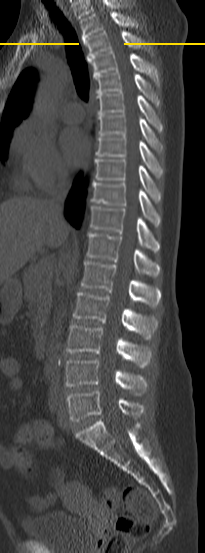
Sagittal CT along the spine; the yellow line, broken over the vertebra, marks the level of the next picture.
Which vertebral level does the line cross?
The line runs through the body of T3.
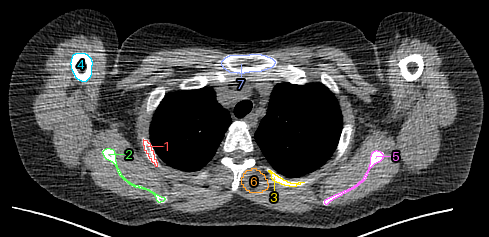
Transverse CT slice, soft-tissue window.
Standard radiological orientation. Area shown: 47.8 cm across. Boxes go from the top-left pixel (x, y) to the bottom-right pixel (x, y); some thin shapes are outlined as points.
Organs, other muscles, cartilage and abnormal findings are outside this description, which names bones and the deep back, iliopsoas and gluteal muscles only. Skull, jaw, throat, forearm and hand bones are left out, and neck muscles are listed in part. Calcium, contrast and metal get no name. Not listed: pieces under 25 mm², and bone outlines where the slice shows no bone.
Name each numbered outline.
1: right 3rd rib
2: right scapula
3: left 4th rib
4: right humerus
5: left scapula
6: left deep back muscles
7: sternum
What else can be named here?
T3 vertebra: (225, 122) to (253, 152) and (221, 159) to (254, 190)
Left 1st rib: (289, 68) to (305, 84)
Left 2nd rib: (322, 74) to (337, 92)
Left 3rd rib: (338, 125) to (350, 156)
Right 1st rib: (181, 79) to (205, 89)
Right 2nd rib: (148, 88) to (164, 110)
Right clavicle: (212, 70) to (226, 81)
Left humerus: (399, 53) to (423, 81)
Right deep back muscles: (208, 167) to (233, 192)